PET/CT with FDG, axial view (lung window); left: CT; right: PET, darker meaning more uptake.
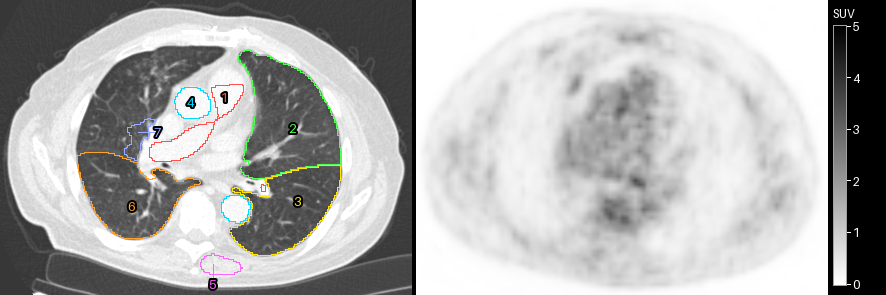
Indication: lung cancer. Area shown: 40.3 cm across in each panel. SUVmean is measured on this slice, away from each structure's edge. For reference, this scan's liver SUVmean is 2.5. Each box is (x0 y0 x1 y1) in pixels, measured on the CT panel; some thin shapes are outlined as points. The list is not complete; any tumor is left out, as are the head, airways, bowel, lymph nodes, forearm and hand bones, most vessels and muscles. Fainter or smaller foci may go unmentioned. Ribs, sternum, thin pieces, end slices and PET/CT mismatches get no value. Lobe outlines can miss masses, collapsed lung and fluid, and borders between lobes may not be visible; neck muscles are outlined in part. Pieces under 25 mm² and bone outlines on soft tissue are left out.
Chest.
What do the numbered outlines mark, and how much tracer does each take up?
1: pulmonary artery, SUVmean 1.9, below the liver
2: left upper lobe, SUVmean 0.5, well below the liver
3: left lower lobe, SUVmean 0.4, well below the liver
4: aorta, SUVmean 1.9, below the liver
5: left deep back muscles, SUVmean 0.9
6: right lower lobe, SUVmean 0.5, well below the liver
7: right middle lobe
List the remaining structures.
Right upper lobe: (77 45 225 161); SUVmean 0.6, well below the liver
Right ventricular outflow tract at its junction with the pulmonary artery: (211 68 242 86); SUVmean 1.8, below the liver
Right deep back muscles: (147 250 188 269); SUVmean 1.2
Left scapula: outline 367,188 369,189 367,199 352,213 342,218 343,213 351,205 354,198
Right scapula: outline 35,138 44,146 49,168 62,186 62,191 55,185 36,155 33,143
Sternum: (198 29 239 46)
Vertebra: (180 192 214 235) and (175 239 213 260); SUVmean 2.4
Right ribs: (117 44 146 58) and (71 96 88 129) and (67 158 79 200) and (97 229 139 249)
Left ribs: (283 53 293 61) and (325 90 340 115) and (343 139 350 172) and outline 335,205 337,205 336,214 324,234 307,251 297,255 306,248 309,238